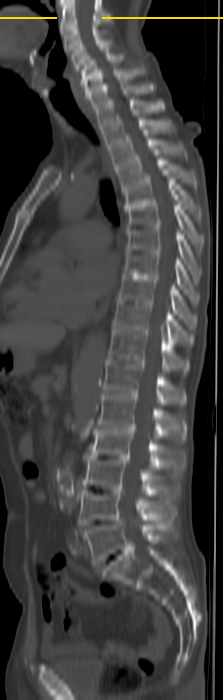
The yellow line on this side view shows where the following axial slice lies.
The line crosses the C2 vertebral body.
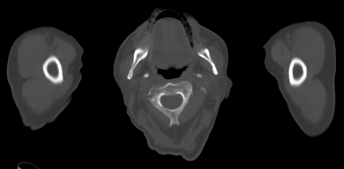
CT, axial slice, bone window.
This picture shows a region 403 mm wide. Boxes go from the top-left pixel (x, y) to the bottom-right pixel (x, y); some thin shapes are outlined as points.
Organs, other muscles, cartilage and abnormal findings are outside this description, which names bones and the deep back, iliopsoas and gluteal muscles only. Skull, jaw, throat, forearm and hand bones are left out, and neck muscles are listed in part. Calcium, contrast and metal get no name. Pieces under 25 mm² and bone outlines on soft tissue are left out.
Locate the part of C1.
At (201, 88) to (205, 92).
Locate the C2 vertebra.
At (148, 82) to (191, 125).
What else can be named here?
Left humerus: (288, 57) to (306, 86)
Right humerus: (43, 55) to (62, 83)